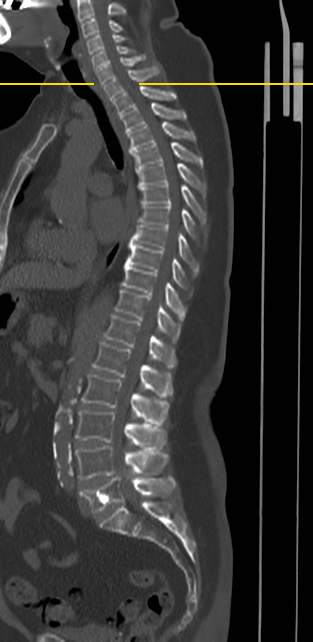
The yellow line on this side view shows where the following axial slice lies.
Level: C7.
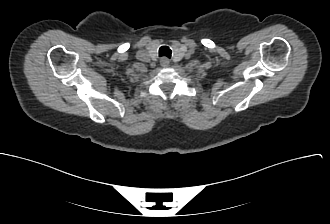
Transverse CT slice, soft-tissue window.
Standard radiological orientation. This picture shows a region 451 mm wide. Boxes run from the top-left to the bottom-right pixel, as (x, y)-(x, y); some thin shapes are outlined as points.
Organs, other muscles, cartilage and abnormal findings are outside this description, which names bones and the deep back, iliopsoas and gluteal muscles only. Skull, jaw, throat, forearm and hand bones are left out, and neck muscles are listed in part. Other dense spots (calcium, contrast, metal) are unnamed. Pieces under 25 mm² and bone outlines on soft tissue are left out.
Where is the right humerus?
At (47, 45)-(78, 78).
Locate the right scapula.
Outline (78, 68) (81, 74) (91, 81) (91, 87) (94, 91) (114, 100) (122, 107) (121, 116) (115, 107) (103, 105) (97, 102) (96, 101) (103, 105) (109, 104) (100, 101) (98, 98) (94, 98) (92, 102) (94, 107) (102, 115) (103, 121) (96, 121) (90, 116) (88, 106) (77, 94) (77, 88) (74, 85) (66, 85) (62, 81) (62, 79) (72, 75).
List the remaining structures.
Left deep back muscles (part): (173, 95)-(194, 115)
Left clavicle: (201, 39)-(214, 48)
Right deep back muscles (part): (143, 96)-(163, 115)
Right clavicle: (118, 43)-(129, 52)
Part of T1: (183, 87)-(195, 95) and (141, 92)-(146, 95)
C7 vertebra: (144, 72)-(189, 99)
Left humerus: (259, 37)-(290, 71)
Part of C6: (163, 69)-(172, 70)
Left scapula: outline (258, 61) (274, 73) (262, 75) (259, 78) (262, 87) (250, 98) (246, 107) (236, 110) (236, 106) (250, 91) (252, 84) (238, 85) (245, 81) (243, 71) (247, 65) (254, 65)